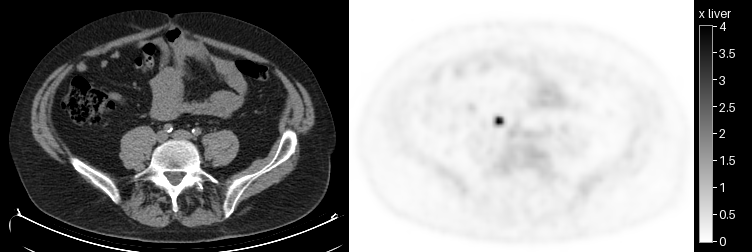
PET/CT with FDG, axial slice; left: CT; right: PET, darker meaning more uptake.
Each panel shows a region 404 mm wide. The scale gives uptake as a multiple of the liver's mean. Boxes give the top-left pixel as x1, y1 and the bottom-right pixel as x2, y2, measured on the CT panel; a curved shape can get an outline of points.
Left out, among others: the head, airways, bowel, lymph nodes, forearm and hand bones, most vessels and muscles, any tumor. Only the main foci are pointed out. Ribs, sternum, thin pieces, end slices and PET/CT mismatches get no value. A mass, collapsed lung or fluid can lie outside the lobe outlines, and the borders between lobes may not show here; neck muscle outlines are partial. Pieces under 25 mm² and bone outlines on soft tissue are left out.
Pelvis.
On this slice:
- Left iliac artery: x1=191 y1=127 x2=201 y2=136
- Right iliac artery: x1=164 y1=124 x2=172 y2=132
- Left common iliac vein: x1=172 y1=129 x2=190 y2=139
- Right common iliac vein: x1=156 y1=131 x2=167 y2=141
- Left deep back muscles: x1=180 y1=195 x2=220 y2=225; mean uptake 0.3 times the liver's
- Right deep back muscles: x1=123 y1=188 x2=170 y2=225; mean uptake 0.3 times the liver's
- Left gluteus medius: outline 292,158 295,159 295,164 286,177 259,194 240,200 253,182; mean uptake 0.2 times the liver's
- Left psoas: x1=204 y1=132 x2=236 y2=164; mean uptake 0.4 times the liver's
- Left iliacus: outline 277,140 276,151 268,162 253,170 239,174 262,158
- Right psoas: x1=121 y1=128 x2=154 y2=168; mean uptake 0.3 times the liver's
- Left ilium: outline 287,131 295,135 294,151 285,161 251,181 226,217 224,204 230,186 236,180 256,173 269,164; mean uptake 0.4 times the liver's
- Right ilium: outline 72,159 108,178 116,189 118,200 114,201 79,172; mean uptake 0.4 times the liver's
- Vertebra: outline 172,141 191,144 197,153 199,168 216,181 194,181 185,186 175,197 175,211 172,198 163,186 149,179 134,179 148,168 155,151; mean uptake 0.7 times the liver's
There is also increased uptake at x1=146 y1=117 x2=153 y2=124 (peak above 4 times the liver's mean, the top of the scale), outside the named organs.